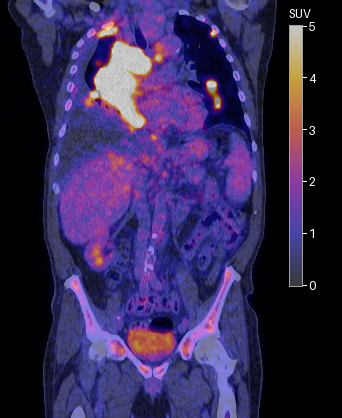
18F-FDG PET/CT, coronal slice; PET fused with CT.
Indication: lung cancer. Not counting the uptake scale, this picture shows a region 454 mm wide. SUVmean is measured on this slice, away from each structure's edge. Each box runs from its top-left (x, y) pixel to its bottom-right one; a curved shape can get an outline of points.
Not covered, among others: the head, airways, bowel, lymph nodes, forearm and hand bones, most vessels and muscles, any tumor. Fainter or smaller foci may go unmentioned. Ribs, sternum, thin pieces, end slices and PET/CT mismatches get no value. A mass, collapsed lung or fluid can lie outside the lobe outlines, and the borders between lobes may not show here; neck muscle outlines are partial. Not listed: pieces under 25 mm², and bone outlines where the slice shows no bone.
The plane lies in the middle of the trunk.
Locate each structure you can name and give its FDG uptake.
| Structure | Location | Uptake |
|---|---|---|
| left adrenal gland | (178, 178) to (185, 185) | - |
| urinary bladder | (128, 332) to (175, 359) | peak SUV 3.9 in this picture |
| right kidney | (84, 231) to (114, 271) | SUVmean 2.3 |
| liver | (60, 152) to (142, 245) and (146, 156) to (156, 164) | SUVmean 1.8 |
| left lower lobe | (204, 82) to (248, 136) | SUVmean 0.5 |
| left upper lobe | (174, 17) to (234, 102) | SUVmean 0.5 |
| pancreas | (185, 167) to (203, 183) | SUVmean 1.4 |
| spleen | (224, 133) to (250, 200) | SUVmean 1.7 |
| stomach | (165, 137) to (208, 160) | SUVmean 1.8 |
| myocardium | (181, 94) to (206, 130) | SUVmean 1.8 |
| left atrium | (141, 90) to (185, 125) | SUVmean 1.7 |
| left ventricle | (183, 103) to (194, 123) | - |
| aorta | (144, 193) to (166, 267) and (155, 36) to (180, 57) | SUVmean 1.6 away from the focus |
| left common iliac artery | (148, 268) to (161, 290) | SUVmean 1.2 |
| left external iliac artery | (183, 319) to (187, 323) | - |
| right common iliac artery | (139, 268) to (147, 291) | SUVmean 1.3 |
| right iliac artery | (117, 311) to (123, 320) | - |
| left external iliac vein | (178, 322) to (185, 333) | - |
| right iliac vein | (116, 321) to (121, 331) | - |
| inferior vena cava | (131, 165) to (149, 271) | SUVmean 1.2 |
| portal and splenic vein | (182, 167) to (187, 171) | - |
| pulmonary artery | (143, 64) to (175, 87) | SUVmean 1.5 |
| left gluteus medius | (230, 283) to (244, 348) | SUVmean 0.6 |
| right gluteus medius | (56, 302) to (72, 348) | SUVmean 0.5 |
| left gluteus minimus | (221, 298) to (234, 350) | SUVmean 0.7 |
| right gluteus minimus | (71, 294) to (82, 336) | SUVmean 0.6 |
| left iliopsoas | (177, 270) to (222, 327) and (211, 373) to (218, 387) | SUVmean 0.7 |
| right iliopsoas | (87, 298) to (117, 333) and (80, 364) to (95, 387) | SUVmean 0.8 |
| left ilium and acetabulum | outline (227, 266) (232, 266) (239, 278) (232, 281) (224, 296) (220, 316) (217, 319) (218, 336) (215, 338) (202, 338) (195, 348) (193, 347) (189, 359) (183, 359) (176, 349) (186, 332) (200, 324) (215, 303) (221, 291) | SUVmean 1.9 |
| left pubic bone | (153, 362) to (168, 378) | SUVmean 1.8 |
| right hip bone | outline (71, 276) (78, 277) (79, 286) (93, 315) (93, 320) (99, 329) (107, 334) (120, 337) (132, 355) (141, 364) (150, 367) (150, 376) (144, 378) (128, 357) (124, 359) (107, 357) (106, 352) (100, 345) (88, 338) (80, 302) (75, 292) (69, 286) (67, 288) (65, 286) (66, 279) | SUVmean 1.7 |
| right clavicle | (90, 2) to (98, 10) | - |
| left femur | (194, 337) to (235, 417) | SUVmean 0.7 |
| right femur | (88, 343) to (104, 361) and (71, 405) to (84, 417) | SUVmean 0.6 |
| left humerus | (225, 0) to (250, 8) | SUVmean 0.4 |
| right humerus | (34, 0) to (54, 18) | SUVmean 0.8 |
| right ribs | (102, 22) to (112, 29) and (87, 30) to (93, 36) and (77, 39) to (82, 46) and (72, 52) to (77, 59) and (70, 66) to (76, 74) and (66, 82) to (72, 91) and (65, 99) to (70, 110) and (59, 126) to (65, 138) and (54, 154) to (57, 164) and (54, 184) to (58, 194) | - |
| left ribs | (179, 11) to (187, 14) and (196, 15) to (203, 21) and (211, 26) to (217, 33) and (218, 39) to (224, 48) and (226, 54) to (232, 61) and (233, 71) to (238, 80) and (238, 92) to (244, 100) and (244, 114) to (249, 126) and (252, 141) to (255, 151) and (252, 171) to (255, 181) | - |
Increased uptake in the chest, right of the midline covers (84, 39) to (151, 132) (peak above SUV 5, the top of the scale). Focal uptake in the left lung field, in or next to the left lower lobe, at (205, 79) to (221, 110): peak above SUV 5, the top of the scale. Focal uptake in the left lung field, in or next to the left upper lobe, at (210, 30) to (216, 36): peak above SUV 5, the top of the scale. There is a focus of increased uptake in the chest, right of the midline, next to a right rib (peak above SUV 5, the top of the scale), at (94, 19) to (118, 38). Focal uptake at the edge of the aorta, at (155, 54) to (160, 63): peak above SUV 5, the top of the scale.